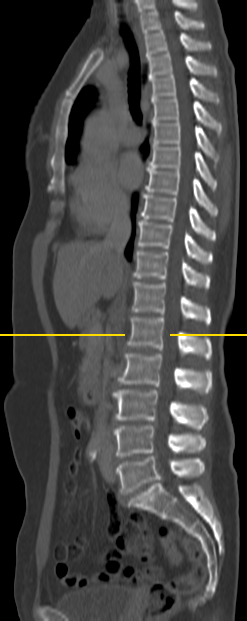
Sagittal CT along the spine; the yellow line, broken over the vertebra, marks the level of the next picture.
The line runs through the body of L1.
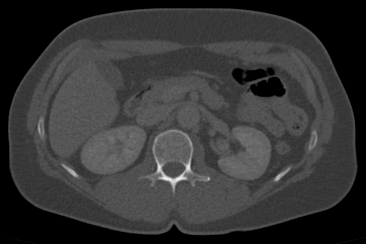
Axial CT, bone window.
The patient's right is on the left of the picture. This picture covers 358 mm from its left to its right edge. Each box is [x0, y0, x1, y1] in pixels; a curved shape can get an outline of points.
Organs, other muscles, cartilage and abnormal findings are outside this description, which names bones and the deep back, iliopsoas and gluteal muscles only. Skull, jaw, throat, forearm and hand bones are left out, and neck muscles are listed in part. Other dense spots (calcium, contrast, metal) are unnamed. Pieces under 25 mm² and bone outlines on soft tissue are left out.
L1 vertebra at [146, 129, 209, 193]. The left deep back muscles are at [178, 180, 245, 220]. Right deep back muscles at [98, 183, 169, 219]. The left psoas is at [197, 144, 203, 168]. Right psoas: [143, 153, 151, 168]. The right ribs are at [38, 117, 43, 136] and [61, 164, 77, 176]. The left ribs are at [309, 130, 316, 149] and [275, 167, 289, 180].